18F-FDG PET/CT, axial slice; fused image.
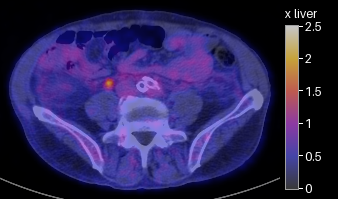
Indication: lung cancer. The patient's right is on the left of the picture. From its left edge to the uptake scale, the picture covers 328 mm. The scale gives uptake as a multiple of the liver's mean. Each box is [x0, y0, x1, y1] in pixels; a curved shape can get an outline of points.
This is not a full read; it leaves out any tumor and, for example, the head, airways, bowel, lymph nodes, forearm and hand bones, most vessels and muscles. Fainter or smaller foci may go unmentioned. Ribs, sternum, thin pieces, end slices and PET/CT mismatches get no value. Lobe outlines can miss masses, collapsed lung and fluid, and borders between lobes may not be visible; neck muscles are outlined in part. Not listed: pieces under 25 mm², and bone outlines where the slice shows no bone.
Level of the iliac crests.
Structures:
- Left common iliac artery: [146, 79, 161, 95]
- Right common iliac artery: [137, 81, 145, 91]
- Left deep back muscles: [151, 152, 185, 181]; mean uptake 0.5 times the liver's
- Right deep back muscles: [105, 149, 140, 182]; mean uptake 0.6 times the liver's
- Left gluteus medius: outline 248,112 251,115 245,125 210,158 204,159 206,147 215,132; mean uptake 0.4 times the liver's
- Right gluteus medius: outline 49,126 62,129 70,134 83,149 85,158 82,159 55,136 49,130
- Left psoas: [171, 90, 199, 123]; mean uptake 0.4 times the liver's
- Right psoas: [85, 91, 115, 123]; mean uptake 0.4 times the liver's
- Left ilium: outline 253,90 261,95 260,106 249,109 215,129 201,153 198,166 191,171 188,161 194,139 229,114; mean uptake 0.6 times the liver's
- Right ilium: outline 34,106 47,109 88,136 100,152 102,171 93,167 87,152 70,132 39,119 33,111; mean uptake 0.7 times the liver's
- Vertebrae (parts of two levels): [122, 96, 166, 111] and outline 122,120 128,123 166,120 168,127 182,132 185,139 169,145 163,145 158,140 154,142 147,151 144,167 140,150 133,141 125,145 103,141 103,136 113,131 and [156, 141, 162, 146] and [126, 142, 134, 147]; mean uptake 0.6 times the liver's